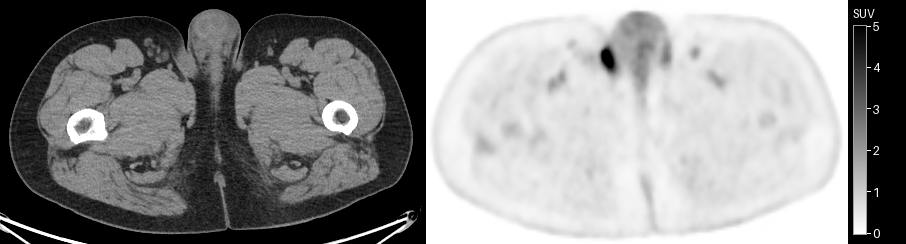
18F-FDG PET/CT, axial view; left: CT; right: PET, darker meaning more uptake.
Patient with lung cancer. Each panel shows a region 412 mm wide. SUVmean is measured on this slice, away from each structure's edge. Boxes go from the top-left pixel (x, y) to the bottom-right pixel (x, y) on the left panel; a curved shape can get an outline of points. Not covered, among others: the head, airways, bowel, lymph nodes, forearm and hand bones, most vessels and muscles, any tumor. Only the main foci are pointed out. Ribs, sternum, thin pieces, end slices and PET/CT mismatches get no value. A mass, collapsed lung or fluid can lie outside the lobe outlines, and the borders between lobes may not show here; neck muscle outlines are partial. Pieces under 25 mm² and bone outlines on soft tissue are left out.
Upper thighs.
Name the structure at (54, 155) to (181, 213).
Right gluteus maximus, SUVmean 0.5.
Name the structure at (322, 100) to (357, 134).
Left femur, SUVmean 0.8.
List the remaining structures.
Right femur: (67, 109) to (108, 143); SUVmean 0.8
Left gluteus maximus: (289, 146) to (373, 199); SUVmean 0.5
Focal uptake in the region below the hip bones, right of the midline, at (175, 49) to (187, 69): peak above SUV 5, the top of the scale.